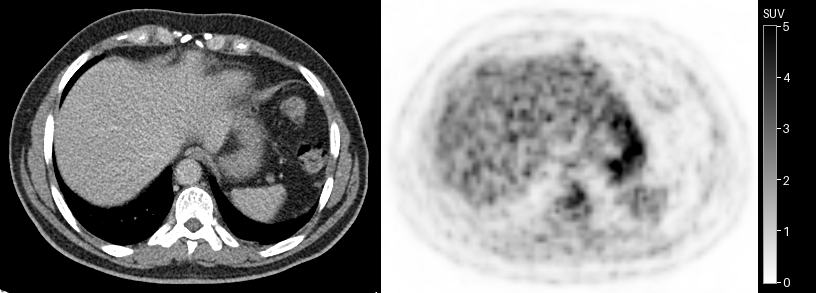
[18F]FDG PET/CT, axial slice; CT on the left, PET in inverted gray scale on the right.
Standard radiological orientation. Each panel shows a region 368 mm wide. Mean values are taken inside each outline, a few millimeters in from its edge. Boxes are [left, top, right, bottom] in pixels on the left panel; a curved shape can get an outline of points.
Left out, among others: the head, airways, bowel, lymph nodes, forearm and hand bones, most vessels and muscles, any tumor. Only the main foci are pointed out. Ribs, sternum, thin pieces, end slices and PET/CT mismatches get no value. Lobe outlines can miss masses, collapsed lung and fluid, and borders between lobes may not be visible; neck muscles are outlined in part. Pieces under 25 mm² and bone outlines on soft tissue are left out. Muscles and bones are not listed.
Lower chest and upper abdomen.
| Structure | Location | Uptake |
|---|---|---|
| liver | [55, 54, 230, 204] | SUVmean 2.3 |
| left lower lobe | outline 212,178 228,201 255,222 285,222 301,217 314,206 314,210 301,227 281,241 271,244 246,241 232,233 221,214 212,190 | SUVmean 0.9 |
| right lower lobe | [55, 165, 173, 245] | SUVmean 0.8 |
| right middle lobe | [63, 57, 100, 97] | - |
| spleen | [231, 185, 284, 219] | SUVmean 2.2 |
| stomach | [220, 112, 262, 177] | - |
| right ventricle | [208, 71, 250, 96] | - |
| aorta | [175, 158, 200, 184] | SUVmean 1.9 |
| inferior vena cava | [157, 137, 182, 162] | SUVmean 1.7 |